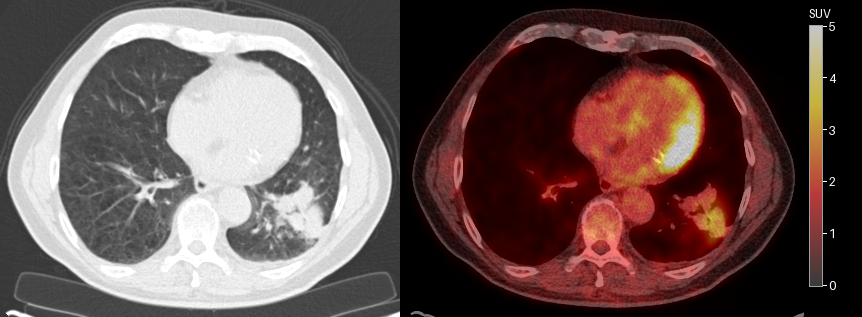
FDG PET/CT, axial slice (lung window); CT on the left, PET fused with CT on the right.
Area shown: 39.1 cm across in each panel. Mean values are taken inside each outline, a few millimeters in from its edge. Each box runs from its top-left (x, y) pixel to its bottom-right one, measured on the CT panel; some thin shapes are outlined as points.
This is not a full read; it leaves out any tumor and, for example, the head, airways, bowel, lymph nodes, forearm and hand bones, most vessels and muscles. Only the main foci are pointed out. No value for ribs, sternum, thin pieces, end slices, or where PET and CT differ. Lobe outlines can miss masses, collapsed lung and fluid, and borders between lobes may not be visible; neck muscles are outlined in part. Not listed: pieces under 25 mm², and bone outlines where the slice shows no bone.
The slice passes through the chest.
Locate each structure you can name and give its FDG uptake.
The lower lobe of the left lung is at (226, 160) to (339, 260), mean SUV 0.7. The lower lobe of the right lung is at (59, 134) to (195, 264), mean SUV 0.7. Middle lobe of the right lung, (61, 39) to (211, 153), mean SUV 0.4. Upper lobe of the left lung, outline (266, 49) (280, 52) (305, 66) (319, 82) (334, 111) (342, 159) (339, 176) (309, 159) (286, 164) (300, 144) (303, 100) (285, 76) (260, 62) (236, 56) (239, 52), mean SUV 0.5. Heart muscle, outline (263, 76) (280, 76) (291, 82) (302, 100) (303, 116) (299, 138) (285, 161) (269, 172) (258, 173) (256, 166) (271, 159) (289, 136) (293, 103) (287, 89) (277, 82) (267, 82) (255, 94) (248, 115) (223, 133) (223, 128) (250, 86), mean SUV 3.2. Left atrium (201, 143) to (254, 178): mean SUV 2.0. Right atrium, (166, 94) to (218, 161), mean SUV 1.8. Left ventricle (224, 83) to (292, 167): mean SUV 2.9. Right ventricle (201, 68) to (262, 130): mean SUV 2.0. Aorta (219, 188) to (251, 224): mean SUV 1.9. Left paraspinal muscles (201, 265) to (252, 290): mean SUV 1.1. The right paraspinal muscles are at (141, 265) to (189, 287), mean SUV 1.1. The sternum is at (192, 35) to (212, 50). Vertebrae (parts of two levels) (161, 200) to (231, 273) and (192, 271) to (197, 285): mean SUV 2.1. The right ribs are at (106, 28) to (126, 48) and (58, 96) to (71, 128) and (50, 157) to (58, 188) and (59, 214) to (78, 249) and (102, 266) to (134, 276). Left ribs at (275, 39) to (311, 65) and (327, 93) to (342, 115) and (340, 140) to (349, 165) and (335, 188) to (345, 218) and (261, 262) to (299, 278).